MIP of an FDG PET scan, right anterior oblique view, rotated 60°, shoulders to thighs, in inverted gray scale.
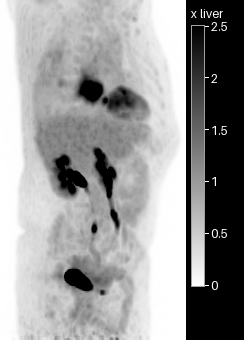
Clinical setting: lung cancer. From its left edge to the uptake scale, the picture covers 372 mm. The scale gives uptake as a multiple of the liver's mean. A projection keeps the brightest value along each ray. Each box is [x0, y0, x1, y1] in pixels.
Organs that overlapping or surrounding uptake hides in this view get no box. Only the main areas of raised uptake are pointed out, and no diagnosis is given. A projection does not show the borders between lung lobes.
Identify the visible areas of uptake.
| Structure | Location | Uptake |
|---|---|---|
| heart | [86, 79, 151, 123] | peak above 2.5 times the liver's mean, the top of the scale |
| liver | [33, 112, 149, 190] | projected value about 1.1 x the liver's mean |
| left kidney | [86, 144, 119, 198] | peak above 2.5 times the liver's mean, the top of the scale |
| right kidney | [44, 152, 85, 200] | peak above 2.5 times the liver's mean, the top of the scale |
| urinary bladder | [70, 272, 112, 295] | peak above 2.5 times the liver's mean, the top of the scale |
Increased uptake in the chest, right of the midline covers [74, 69, 107, 105] (peak above 2.5 times the liver's mean, the top of the scale).
Further increased uptake at [109, 209, 119, 228] (peak above 2.5 times the liver's mean, the top of the scale) lies outside the named organs, though on this projection it may overlap them. There is also increased uptake at [63, 267, 82, 285] and [90, 224, 97, 233] on this projection (brightest of these: peak above 2.5 times the liver's mean, the top of the scale).